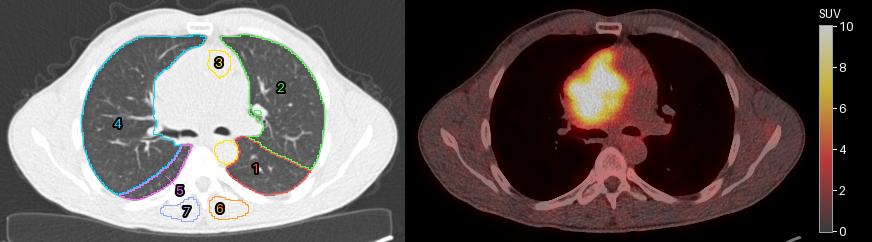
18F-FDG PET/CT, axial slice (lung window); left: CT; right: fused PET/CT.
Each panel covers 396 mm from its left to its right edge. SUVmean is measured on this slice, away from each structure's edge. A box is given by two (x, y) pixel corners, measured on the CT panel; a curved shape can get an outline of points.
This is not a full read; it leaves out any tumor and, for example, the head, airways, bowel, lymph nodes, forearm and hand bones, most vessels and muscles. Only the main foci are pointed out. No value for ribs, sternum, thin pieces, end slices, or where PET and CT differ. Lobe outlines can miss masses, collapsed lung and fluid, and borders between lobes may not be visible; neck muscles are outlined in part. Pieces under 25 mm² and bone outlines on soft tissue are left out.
Chest.
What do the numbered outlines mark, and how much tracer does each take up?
1: left lower lobe, SUVmean 0.6
2: left upper lobe, SUVmean 0.4
3: aorta, SUVmean 1.8
4: right upper lobe, SUVmean 0.4
5: right lower lobe
6: left deep back muscles, SUVmean 0.8
7: right deep back muscles, SUVmean 1.0
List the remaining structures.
Pulmonary artery: (212, 77)-(248, 130); SUVmean 1.5
Left scapula: outline (368, 127) (371, 129) (371, 135) (367, 144) (352, 158) (338, 178) (313, 194) (317, 188) (338, 173)
Right scapula: outline (33, 130) (45, 138) (55, 162) (81, 180) (87, 186) (87, 190) (56, 166) (47, 151) (35, 141)
Sternum: (186, 22)-(212, 34)
Vertebrae (parts of two levels): outline (198, 149) (208, 150) (215, 163) (209, 155) (201, 152) (192, 166) (196, 170) (211, 172) (215, 165) (215, 178) (220, 189) (210, 191) (212, 179) (208, 175) (199, 175) (192, 182) (197, 191) (189, 192) (177, 203) (170, 203) (173, 193) (189, 181) (185, 165) (189, 156) and (198, 193)-(209, 207) and (224, 193)-(235, 198)
Right ribs: (80, 70)-(94, 98) and (74, 120)-(80, 149) and (83, 167)-(100, 193) and outline (182, 171) (185, 180) (162, 203) (129, 209) (129, 204) (147, 199) (165, 189)
Left ribs: (266, 31)-(281, 41) and (317, 76)-(328, 107) and (320, 136)-(330, 166) and outline (221, 169) (235, 182) (263, 199) (260, 201) (247, 199) (236, 192) (219, 178) and (286, 180)-(311, 203)
An area of increased uptake lies in the chest, near the midline, next to the right upper lobe and the pulmonary artery, covering (154, 48)-(221, 130); peak above SUV 10, the top of the scale.